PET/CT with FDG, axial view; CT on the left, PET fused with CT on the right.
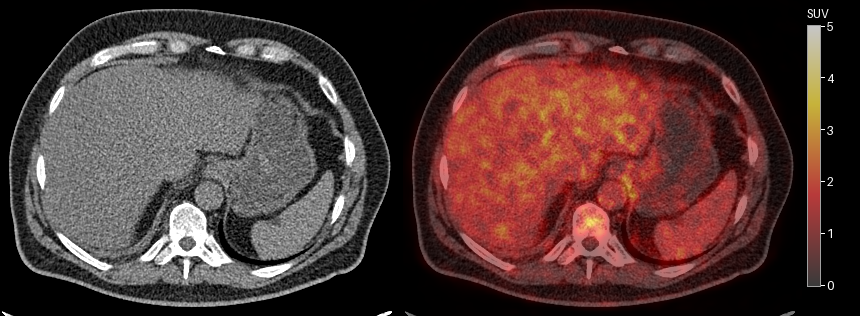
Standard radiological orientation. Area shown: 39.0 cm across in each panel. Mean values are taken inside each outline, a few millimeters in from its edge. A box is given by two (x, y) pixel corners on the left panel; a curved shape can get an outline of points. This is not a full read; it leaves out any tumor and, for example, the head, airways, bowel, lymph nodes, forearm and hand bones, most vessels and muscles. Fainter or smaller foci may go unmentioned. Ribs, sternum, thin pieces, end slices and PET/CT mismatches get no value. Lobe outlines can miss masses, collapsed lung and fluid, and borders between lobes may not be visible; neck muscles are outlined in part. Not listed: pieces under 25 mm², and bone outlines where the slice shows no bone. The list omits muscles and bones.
Abdominal level.
Liver, (44, 60)-(255, 247), SUVmean 1.9. The left lower lobe is at (219, 223)-(277, 264). Spleen, (250, 171)-(332, 258), SUVmean 1.5, below the liver. Stomach (227, 97)-(315, 216): SUVmean 0.8, below the liver. Aorta (195, 182)-(223, 210): SUVmean 1.6, below the liver. The inferior vena cava is at (161, 162)-(184, 181), SUVmean 1.6, below the liver.